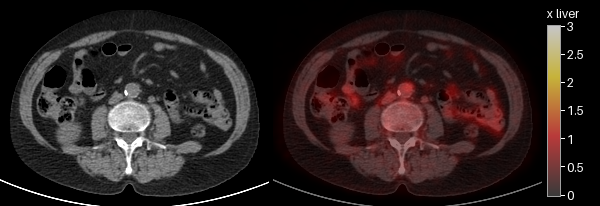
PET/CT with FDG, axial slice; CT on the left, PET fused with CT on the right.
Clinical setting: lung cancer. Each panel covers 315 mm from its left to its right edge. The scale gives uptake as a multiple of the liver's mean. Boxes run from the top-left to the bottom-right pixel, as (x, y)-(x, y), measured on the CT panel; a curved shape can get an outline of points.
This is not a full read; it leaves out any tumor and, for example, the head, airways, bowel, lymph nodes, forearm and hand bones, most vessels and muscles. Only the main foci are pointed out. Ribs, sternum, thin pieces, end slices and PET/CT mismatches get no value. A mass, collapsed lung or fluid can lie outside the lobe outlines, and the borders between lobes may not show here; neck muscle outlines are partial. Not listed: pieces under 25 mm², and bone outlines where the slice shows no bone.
Abdomen.
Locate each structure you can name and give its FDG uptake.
[{"structure": "right kidney", "location": "(56, 122)-(81, 144)"}, {"structure": "aorta", "location": "(124, 83)-(140, 98)"}, {"structure": "IVC", "location": "(110, 92)-(122, 103)"}, {"structure": "left paraspinal muscles", "location": "(134, 149)-(180, 181)", "uptake": "about 0.3 x liver"}, {"structure": "right paraspinal muscles", "location": "(81, 149)-(125, 178)", "uptake": "about 0.3 x liver"}, {"structure": "left psoas muscle", "location": "(153, 106)-(168, 138)", "uptake": "about 0.2 x liver"}, {"structure": "right psoas muscle", "location": "(91, 107)-(106, 138)", "uptake": "about 0.3 x liver"}, {"structure": "vertebra", "location": "(109, 102)-(149, 131) and outline (117, 139) (128, 145) (137, 139) (145, 139) (164, 147) (155, 144) (148, 147) (147, 142) (143, 140) (131, 152) (129, 161) (131, 170) (127, 173) (126, 152) (118, 144)", "uptake": "about 0.6 x liver"}]